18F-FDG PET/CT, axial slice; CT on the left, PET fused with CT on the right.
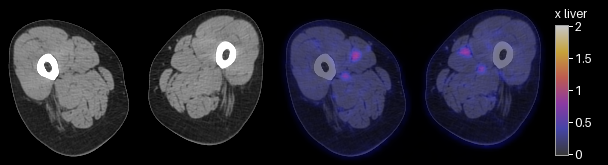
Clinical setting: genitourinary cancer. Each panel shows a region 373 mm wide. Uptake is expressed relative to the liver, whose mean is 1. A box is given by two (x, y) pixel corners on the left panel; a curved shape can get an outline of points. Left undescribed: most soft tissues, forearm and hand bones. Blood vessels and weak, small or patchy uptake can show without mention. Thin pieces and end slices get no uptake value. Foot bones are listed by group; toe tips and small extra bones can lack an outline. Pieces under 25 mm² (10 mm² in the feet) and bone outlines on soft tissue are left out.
Thigh level.
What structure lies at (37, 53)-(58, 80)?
Right femur, mean uptake 0.1 times the liver's.
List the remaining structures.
Left femur: (216, 41)-(235, 68); mean uptake 0.1 times the liver's